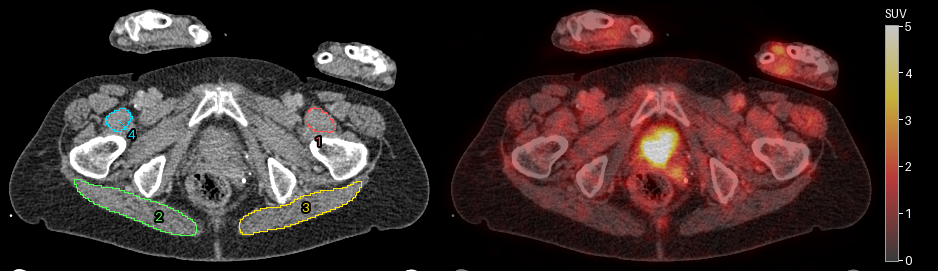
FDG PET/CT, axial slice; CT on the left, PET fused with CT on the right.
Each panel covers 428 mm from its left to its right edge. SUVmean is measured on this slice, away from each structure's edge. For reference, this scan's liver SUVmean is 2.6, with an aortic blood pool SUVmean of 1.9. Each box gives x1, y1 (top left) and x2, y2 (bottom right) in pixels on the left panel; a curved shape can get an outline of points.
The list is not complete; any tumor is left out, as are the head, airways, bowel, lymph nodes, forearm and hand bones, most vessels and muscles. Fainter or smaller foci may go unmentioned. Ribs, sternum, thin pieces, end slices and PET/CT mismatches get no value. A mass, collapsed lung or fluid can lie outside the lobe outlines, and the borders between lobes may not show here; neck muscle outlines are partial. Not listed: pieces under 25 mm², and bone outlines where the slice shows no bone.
The slice passes through the pelvis.
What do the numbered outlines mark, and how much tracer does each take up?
1: left iliopsoas muscle, mean SUV 1.5
2: right gluteus maximus, mean SUV 0.6
3: left gluteus maximus, mean SUV 0.5
4: right iliopsoas muscle, mean SUV 1.2
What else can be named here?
Left ischium: x1=268 y1=158 x2=295 y2=203; mean SUV 1.0
Left pubis: x1=219 y1=90 x2=245 y2=126; mean SUV 1.2
Right ischium: x1=134 y1=156 x2=164 y2=197; mean SUV 0.9
Right pubis: x1=190 y1=90 x2=216 y2=126; mean SUV 1.2
Left femur: x1=309 y1=137 x2=367 y2=180; mean SUV 0.9
Right femur: x1=70 y1=134 x2=126 y2=178; mean SUV 0.7
Further areas of uptake in the abdomen or pelvis: x1=200 y1=132 x2=231 y2=162; peak above the display maximum of SUV 5.